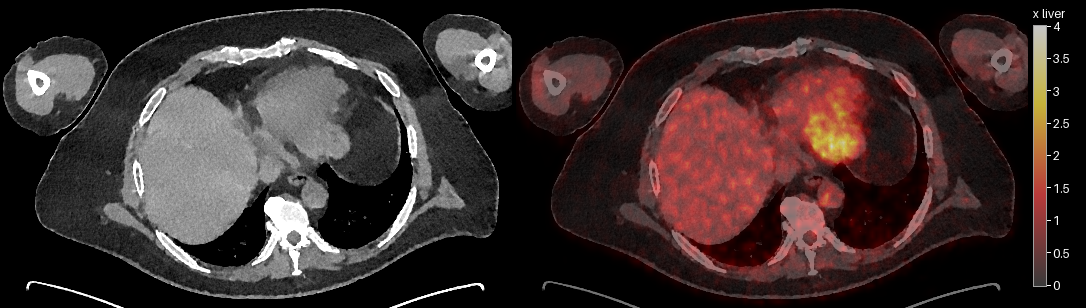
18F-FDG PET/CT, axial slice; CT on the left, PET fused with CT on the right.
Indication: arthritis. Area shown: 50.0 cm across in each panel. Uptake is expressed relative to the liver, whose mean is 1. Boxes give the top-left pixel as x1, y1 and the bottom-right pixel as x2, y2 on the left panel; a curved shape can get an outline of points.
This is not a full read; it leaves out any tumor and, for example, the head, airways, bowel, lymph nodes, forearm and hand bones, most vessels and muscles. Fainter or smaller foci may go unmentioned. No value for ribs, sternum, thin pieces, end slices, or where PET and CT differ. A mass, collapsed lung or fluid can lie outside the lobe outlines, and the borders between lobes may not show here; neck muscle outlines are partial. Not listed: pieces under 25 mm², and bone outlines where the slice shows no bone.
Level of the lung bases and upper abdomen.
[{"structure": "liver", "location": "x1=141 y1=85 x2=257 y2=244", "uptake": "here 1.0 times the whole liver's mean"}, {"structure": "lower lobe of the left lung", "location": "x1=318 y1=122 x2=412 y2=249", "uptake": "about 0.3 x liver"}, {"structure": "lower lobe of the right lung", "location": "outline 265,188 268,190 263,201 264,241 248,263 216,266 183,249 181,245 206,245 223,236", "uptake": "about 0.3 x liver"}, {"structure": "stomach with its contents", "location": "x1=324 y1=124 x2=352 y2=160"}, {"structure": "heart muscle", "location": "x1=294 y1=77 x2=347 y2=158", "uptake": "about 2.5 x liver"}, {"structure": "right atrium", "location": "x1=255 y1=131 x2=279 y2=158"}, {"structure": "right ventricle", "location": "x1=255 y1=68 x2=330 y2=141", "uptake": "about 1.1 x liver"}, {"structure": "aorta", "location": "x1=301 y1=181 x2=327 y2=207", "uptake": "about 1.1 x liver"}, {"structure": "IVC", "location": "x1=258 y1=158 x2=280 y2=183", "uptake": "about 0.7 x liver"}, {"structure": "left paraspinal muscles", "location": "x1=300 y1=248 x2=337 y2=270", "uptake": "about 0.4 x liver"}, {"structure": "right paraspinal muscles", "location": "x1=258 y1=253 x2=291 y2=275", "uptake": "about 0.5 x liver"}, {"structure": "left humerus", "location": "x1=476 y1=47 x2=496 y2=71", "uptake": "about 0.2 x liver"}, {"structure": "right humerus", "location": "x1=27 y1=68 x2=49 y2=94", "uptake": "about 0.3 x liver"}, {"structure": "sternum", "location": "x1=242 y1=43 x2=280 y2=61"}, {"structure": "vertebrae (parts of two levels)", "location": "x1=270 y1=201 x2=309 y2=249 and x1=292 y1=253 x2=300 y2=275", "uptake": "about 0.6 x liver"}, {"structure": "right ribs", "location": "outline 160,89 163,89 162,98 157,103 148,121 140,127 140,117 144,108 155,95 155,92 and x1=134 y1=163 x2=143 y2=198 and outline 268,224 278,234 278,240 269,255 263,261 253,265 271,237 and outline 157,233 182,249 201,268 210,269 213,273 203,272 181,261 161,242"}, {"structure": "left ribs", "location": "x1=335 y1=54 x2=357 y2=68 and x1=380 y1=72 x2=400 y2=98 and x1=408 y1=128 x2=416 y2=158 and outline 411,189 414,189 414,201 407,218 388,241 377,248 378,243 388,236 389,229 405,205 and x1=308 y1=228 x2=338 y2=252"}]